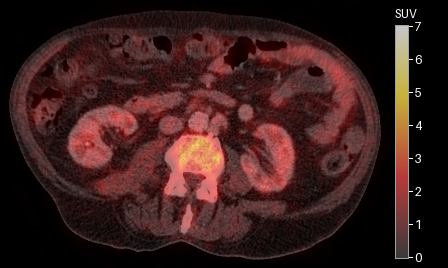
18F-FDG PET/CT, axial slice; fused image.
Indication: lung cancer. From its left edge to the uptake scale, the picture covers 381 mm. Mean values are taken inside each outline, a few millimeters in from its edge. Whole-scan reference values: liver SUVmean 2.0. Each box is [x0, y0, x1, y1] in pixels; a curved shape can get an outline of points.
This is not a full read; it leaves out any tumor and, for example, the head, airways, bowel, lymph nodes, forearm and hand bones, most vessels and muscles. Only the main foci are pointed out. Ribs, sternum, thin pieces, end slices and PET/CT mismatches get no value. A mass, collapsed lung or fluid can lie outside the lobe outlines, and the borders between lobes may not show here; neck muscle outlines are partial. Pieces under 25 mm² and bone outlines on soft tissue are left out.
The slice passes through the abdomen.
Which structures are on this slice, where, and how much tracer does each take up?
Left kidney [240, 123, 294, 191]: SUVmean 1.9, similar to the liver. The right kidney is at [68, 106, 136, 166], SUVmean 1.8, similar to the liver. The pancreas is at [152, 92, 182, 109], SUVmean 1.2, below the liver. Aorta [188, 112, 208, 131]: SUVmean 1.7, similar to the liver. The inferior vena cava is at [160, 115, 182, 132], SUVmean 1.5, below the liver. Left deep back muscles [195, 203, 248, 240]: SUVmean 0.7. Right deep back muscles [125, 194, 179, 234]: SUVmean 0.7. Left psoas [226, 149, 248, 193]: SUVmean 0.9. Right psoas [128, 138, 165, 180]: SUVmean 1.2. Vertebrae (parts of two levels), [165, 135, 224, 202] and [172, 183, 185, 194] and [197, 186, 208, 199] and [182, 206, 191, 231], SUVmean 3.2.